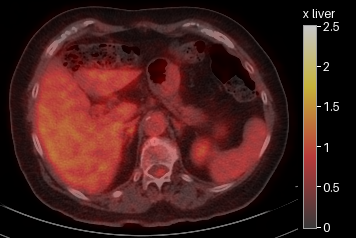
FDG PET/CT, axial slice; PET fused with CT.
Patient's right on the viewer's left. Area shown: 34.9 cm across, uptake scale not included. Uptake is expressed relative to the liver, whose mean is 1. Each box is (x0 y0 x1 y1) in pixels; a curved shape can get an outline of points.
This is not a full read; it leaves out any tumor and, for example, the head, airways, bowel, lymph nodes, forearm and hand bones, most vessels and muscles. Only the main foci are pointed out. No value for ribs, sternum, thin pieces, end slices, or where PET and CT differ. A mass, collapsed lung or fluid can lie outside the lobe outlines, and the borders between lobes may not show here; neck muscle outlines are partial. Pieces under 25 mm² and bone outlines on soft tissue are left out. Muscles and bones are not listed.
Abdomen.
[{"structure": "left adrenal gland", "location": "(173 119 184 135)"}, {"structure": "right adrenal gland", "location": "(123 126 134 143)"}, {"structure": "left kidney", "location": "(189 139 209 165)"}, {"structure": "liver", "location": "(36 58 137 193)", "uptake": "here 1.0 times the whole liver's mean"}, {"structure": "pancreas", "location": "(167 101 204 122)"}, {"structure": "spleen", "location": "(210 118 265 181)", "uptake": "mean uptake 0.7 times the liver's"}, {"structure": "stomach", "location": "(146 58 179 102)", "uptake": "mean uptake 0.5 times the liver's"}, {"structure": "aorta", "location": "(142 112 166 135)", "uptake": "mean uptake 0.7 times the liver's"}, {"structure": "inferior vena cava", "location": "(124 121 134 126)"}, {"structure": "portal and splenic vein", "location": "(98 108 120 122)"}]